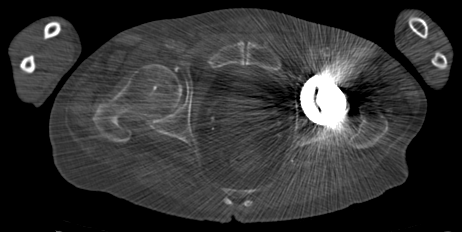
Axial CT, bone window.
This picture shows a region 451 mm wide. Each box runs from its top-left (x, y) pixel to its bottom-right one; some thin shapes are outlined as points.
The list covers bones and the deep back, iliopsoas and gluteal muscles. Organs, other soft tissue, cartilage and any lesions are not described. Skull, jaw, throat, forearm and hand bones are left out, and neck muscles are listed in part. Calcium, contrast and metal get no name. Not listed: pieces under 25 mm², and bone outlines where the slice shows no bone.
Pelvis.
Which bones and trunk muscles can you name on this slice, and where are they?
Labeled structures:
Left hip bone: (293, 109) to (342, 148) and (247, 42) to (280, 70) and (326, 65) to (338, 73)
Right hip bone around the acetabulum: (147, 74) to (195, 145)
Right pubic bone: (207, 42) to (243, 67)
Sacrum: (222, 188) to (255, 205)
Left femur: (300, 73) to (386, 148)
Right femur: (92, 64) to (181, 141)
Left gluteus maximus: (267, 163) to (360, 202)
Right gluteus maximus: (92, 146) to (211, 205)
Right gluteus medius: (73, 108) to (92, 131)
Right iliopsoas: (135, 45) to (154, 56)